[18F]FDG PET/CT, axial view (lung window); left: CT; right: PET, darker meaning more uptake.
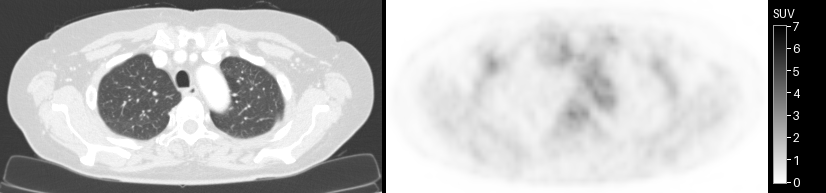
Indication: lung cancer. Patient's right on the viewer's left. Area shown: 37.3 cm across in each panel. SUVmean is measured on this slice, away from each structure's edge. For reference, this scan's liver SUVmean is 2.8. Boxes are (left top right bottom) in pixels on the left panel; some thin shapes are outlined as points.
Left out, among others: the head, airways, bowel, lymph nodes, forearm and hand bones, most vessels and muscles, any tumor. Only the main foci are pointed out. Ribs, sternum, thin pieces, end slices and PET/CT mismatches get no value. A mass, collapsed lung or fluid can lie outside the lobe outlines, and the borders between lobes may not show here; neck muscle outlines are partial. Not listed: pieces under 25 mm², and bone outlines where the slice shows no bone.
The slice passes through the chest.
Anatomy and uptake:
Left upper lobe: (210 57 284 138); SUVmean about 0.5, well below the liver
Right upper lobe: (97 54 180 139); SUVmean about 0.5, well below the liver
Aorta: (199 68 226 105); SUVmean about 2.3, below the liver
Left deep back muscles: (194 140 226 159); SUVmean about 0.6
Right deep back muscles: (157 140 186 159); SUVmean about 0.8
Left clavicle: (208 30 227 50)
Right clavicle: (153 30 173 47)
Left scapula: outline 316,105 326,105 328,108 315,116 311,130 291,150 294,159 292,162 285,162 273,155 259,158 263,148 283,148 297,141 309,128
Right scapula: outline 53,104 67,107 71,126 85,141 116,146 125,154 99,150 91,164 84,163 81,158 87,152 86,146 71,130 65,115 52,108
Sternum: (178 33 189 45) and (196 36 205 46)
Vertebra: (161 102 218 144)
Right ribs: (107 54 130 67) and (87 88 96 108) and (169 115 174 126) and (156 135 163 142) and (110 139 141 149)
Left ribs: (241 51 264 65) and (278 77 290 99) and (271 123 289 141)